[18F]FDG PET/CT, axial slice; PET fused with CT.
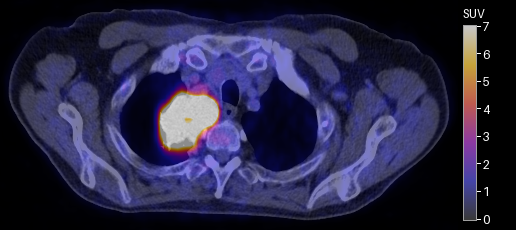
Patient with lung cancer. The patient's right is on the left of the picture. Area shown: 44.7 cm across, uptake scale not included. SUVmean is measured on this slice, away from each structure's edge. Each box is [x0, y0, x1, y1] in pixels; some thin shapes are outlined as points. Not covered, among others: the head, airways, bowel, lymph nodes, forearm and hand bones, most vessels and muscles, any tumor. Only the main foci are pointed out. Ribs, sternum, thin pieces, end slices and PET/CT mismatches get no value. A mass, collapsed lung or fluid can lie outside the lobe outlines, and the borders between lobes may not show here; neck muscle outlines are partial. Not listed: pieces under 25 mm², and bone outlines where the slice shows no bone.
Lower neck and top of the chest.
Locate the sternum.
At [195, 35, 260, 56].
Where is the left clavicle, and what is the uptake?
At [247, 51, 267, 71]; SUVmean 1.4.
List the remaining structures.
Right thyroid lobe: [206, 68, 224, 93]; SUVmean 1.6
Vertebrae (parts of two levels): [206, 122, 238, 150] and [206, 155, 215, 164] and [229, 158, 240, 164] and outline 215,164 219,167 238,164 226,179 220,197 215,195 218,189 218,179 209,166 and [187, 164, 205, 178] and [239, 168, 255, 183]; SUVmean 1.7
Left scapula: outline 385,115 394,119 395,128 380,140 373,160 359,174 358,193 344,200 329,191 309,206 314,190 322,181 352,164 362,154 367,133 375,121; SUVmean 0.9
Right scapula: outline 64,102 79,112 82,138 88,148 120,176 128,197 126,201 117,178 99,165 94,167 95,183 92,187 81,180 82,162 73,144 72,127 58,112 59,105; SUVmean 0.8
Right upper lobe: [122, 74, 180, 164]; SUVmean 0.4
Right clavicle: [185, 47, 207, 69]; SUVmean 1.6
Left ribs: outline 275,42 281,50 291,51 291,66 308,90 306,97 290,89 279,78 275,51 271,47 and [316, 107, 334, 140] and [241, 131, 245, 140] and [249, 155, 323, 183]
Left upper lobe: [244, 81, 315, 169]; SUVmean 0.4
Right ribs: [150, 45, 180, 72] and [112, 76, 134, 107] and outline 109,125 120,134 137,156 135,160 144,167 155,170 190,161 186,171 158,175 139,169 119,152
Right deep back muscles: [184, 171, 214, 194]; SUVmean 0.8
Left deep back muscles: [227, 175, 255, 198]; SUVmean 0.8
Left thyroid lobe: [225, 67, 250, 90]
An area of increased uptake lies in the chest, right of the midline, next to the right upper lobe and the spine, covering [157, 88, 220, 153]; peak above SUV 7, the top of the scale.